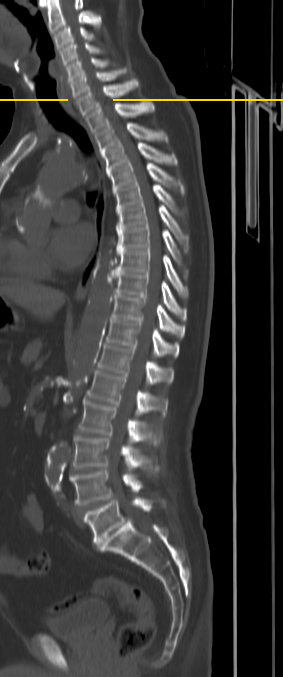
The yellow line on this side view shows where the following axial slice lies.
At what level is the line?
The line runs through the body of C7.
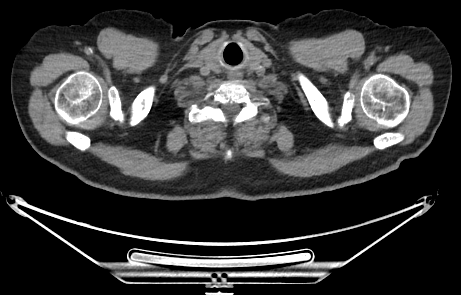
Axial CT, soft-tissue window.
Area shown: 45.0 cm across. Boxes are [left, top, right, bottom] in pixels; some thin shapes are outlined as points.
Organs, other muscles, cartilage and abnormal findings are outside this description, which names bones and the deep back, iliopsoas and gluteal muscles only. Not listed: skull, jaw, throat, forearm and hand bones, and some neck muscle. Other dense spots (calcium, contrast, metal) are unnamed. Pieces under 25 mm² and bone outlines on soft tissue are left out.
On this slice:
C7 vertebra: outline 222,85 241,87 250,100 265,98 268,102 257,106 253,115 235,123 247,105 244,101 222,102 211,94 205,98 and [209, 111, 225, 121]
Part of T1: [189, 107, 218, 121]
Left clavicle: outline 301,75 325,100 334,123 332,126 326,124 314,111 300,81
Right clavicle: [129, 88, 153, 124]
Left humerus: [360, 75, 409, 126]
Right humerus: [55, 72, 101, 124]
Left scapula: [337, 94, 354, 127] and [374, 132, 402, 148]
Right scapula: [108, 88, 125, 123] and [66, 132, 89, 149]
Left deep back muscles (part): [236, 120, 266, 152]
Right deep back muscles (part): [191, 122, 222, 152]